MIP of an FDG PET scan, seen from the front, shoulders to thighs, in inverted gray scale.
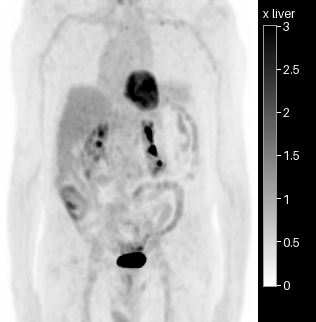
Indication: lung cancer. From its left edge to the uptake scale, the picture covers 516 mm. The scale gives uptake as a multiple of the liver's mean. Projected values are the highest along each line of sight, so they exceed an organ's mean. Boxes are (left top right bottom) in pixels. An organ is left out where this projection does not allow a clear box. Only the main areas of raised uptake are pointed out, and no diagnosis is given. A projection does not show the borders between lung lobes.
The heart is at (94 64 159 117), peak above 3 times the liver's mean, the top of the scale. Liver, (55 85 150 170), projected value about 1.1 x the liver's mean. Left kidney, (137 119 168 182), peak above 3 times the liver's mean, the top of the scale. The right kidney is at (76 121 111 167), peak above 3 times the liver's mean, the top of the scale. The urinary bladder is at (113 249 146 270), peak above 3 times the liver's mean, the top of the scale.
Further areas of uptake project over the abdomen or pelvis at (66 201 74 210) and (134 246 142 251); highest among them: peak uptake 2.6 times the liver's mean.